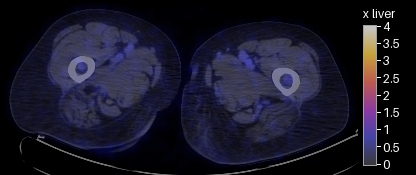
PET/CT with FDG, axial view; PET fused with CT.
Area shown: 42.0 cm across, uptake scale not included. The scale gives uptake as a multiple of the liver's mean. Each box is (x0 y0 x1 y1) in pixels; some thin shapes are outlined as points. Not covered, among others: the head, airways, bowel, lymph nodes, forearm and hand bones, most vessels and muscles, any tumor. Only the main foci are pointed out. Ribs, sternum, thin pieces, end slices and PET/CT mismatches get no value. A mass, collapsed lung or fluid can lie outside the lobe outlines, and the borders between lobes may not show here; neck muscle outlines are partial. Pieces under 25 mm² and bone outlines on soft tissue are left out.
Upper thighs.
Structures:
- Left gluteus maximus: (252 104 292 139); mean uptake 0.2 times the liver's
- Right gluteus maximus: (64 98 93 123); mean uptake 0.2 times the liver's
- Left femur: (272 67 299 95); mean uptake 0.4 times the liver's
- Right femur: (68 56 94 82); mean uptake 0.4 times the liver's